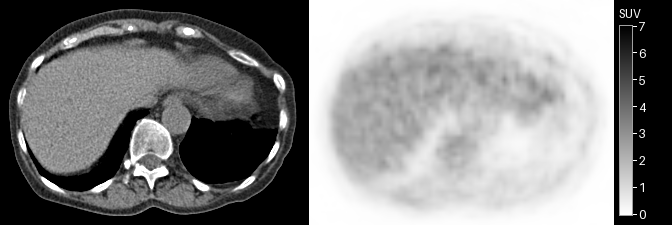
[18F]FDG PET/CT, axial slice; CT on the left, PET in inverted gray scale on the right.
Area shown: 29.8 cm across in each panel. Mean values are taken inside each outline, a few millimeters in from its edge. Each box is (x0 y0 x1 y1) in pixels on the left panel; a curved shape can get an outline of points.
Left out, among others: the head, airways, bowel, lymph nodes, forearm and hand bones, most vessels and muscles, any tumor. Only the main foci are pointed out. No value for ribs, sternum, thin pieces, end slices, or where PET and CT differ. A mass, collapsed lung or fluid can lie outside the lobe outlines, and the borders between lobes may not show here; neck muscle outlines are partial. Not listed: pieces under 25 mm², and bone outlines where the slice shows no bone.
Lower chest and upper abdomen.
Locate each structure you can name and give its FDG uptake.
Anatomy and uptake:
- Liver: (23 48 185 157); mean SUV 2.4
- Lower lobe of the left lung: (180 118 276 182); mean SUV 0.6
- Lower lobe of the right lung: outline 140,111 146,113 134,121 119,165 105,181 85,190 74,190 55,184 41,173 54,177 79,177 93,171 118,129 127,118; mean SUV 0.8
- Heart muscle: (229 85 245 99)
- Right ventricle: (206 60 234 84); mean SUV 1.6
- Aorta: (161 103 190 133); mean SUV 1.4
- IVC: (131 95 154 108)
- Left paraspinal muscles: (157 178 206 204); mean SUV 0.9
- Right paraspinal muscles: (98 180 145 205); mean SUV 1.2
- Vertebra: (130 120 171 189) and (124 176 128 182); mean SUV 2.0
- Right ribs: (64 38 76 47) and (32 55 43 67) and (18 89 25 102) and (18 129 25 151) and (125 160 129 167) and (41 177 62 191) and (90 180 110 191)
- Left ribs: (229 52 256 65) and (274 74 283 88) and (280 109 287 127) and (268 141 279 160) and (234 175 254 190) and (194 180 210 190)